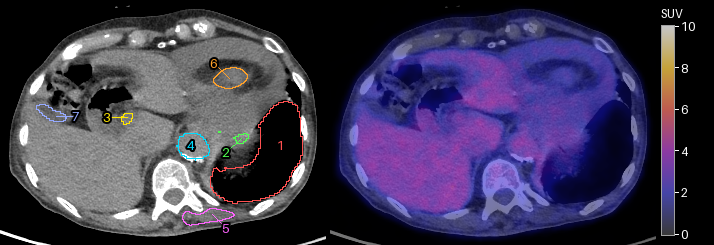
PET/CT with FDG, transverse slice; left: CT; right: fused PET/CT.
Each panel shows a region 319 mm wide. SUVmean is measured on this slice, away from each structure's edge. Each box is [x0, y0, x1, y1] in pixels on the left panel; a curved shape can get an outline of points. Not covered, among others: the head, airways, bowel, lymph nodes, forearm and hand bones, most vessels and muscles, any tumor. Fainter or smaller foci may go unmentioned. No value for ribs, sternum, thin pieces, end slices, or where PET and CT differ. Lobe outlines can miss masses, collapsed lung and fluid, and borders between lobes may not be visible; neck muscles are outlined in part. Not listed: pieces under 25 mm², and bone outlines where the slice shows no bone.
Lower chest and upper abdomen.
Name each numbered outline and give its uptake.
1: lower lobe of the left lung, mean SUV 0.9, well below the liver
2: stomach with its contents
3: portal or splenic vein
4: aorta, mean SUV 3.3, similar to the liver
5: left paraspinal muscles, mean SUV 1.3
6: right ventricle
7: gallbladder
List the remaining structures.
Liver: [29, 105, 174, 209] and [90, 50, 183, 113] and [206, 102, 231, 121] and [41, 91, 51, 98]; mean SUV 3.5
Upper lobe of the left lung: [287, 84, 300, 106]
IVC: [130, 139, 157, 155]; mean SUV 3.1, similar to the liver
Right paraspinal muscles: [128, 215, 171, 229]; mean SUV 1.2
Vertebra: [152, 160, 202, 219]; mean SUV 2.5
Right ribs: [63, 44, 76, 58] and [30, 77, 42, 94] and [20, 125, 26, 145] and [26, 164, 36, 186] and [58, 198, 79, 216] and [115, 209, 138, 218]
Left ribs: [266, 38, 282, 52] and [293, 73, 304, 90] and [301, 118, 306, 139] and [292, 165, 303, 186] and [194, 185, 217, 204] and [250, 201, 272, 214]